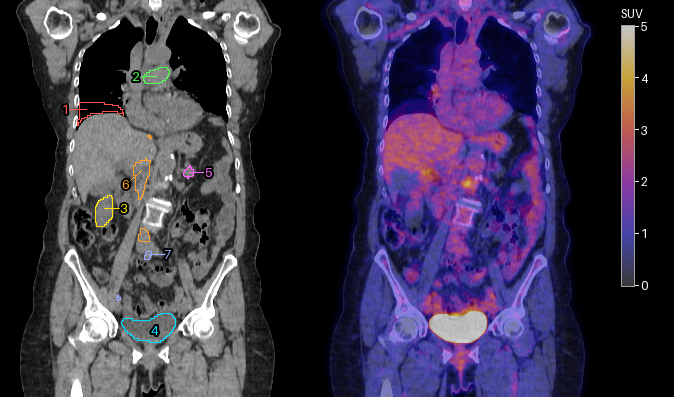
18F-FDG PET/CT, coronal slice; CT on the left, PET fused with CT on the right.
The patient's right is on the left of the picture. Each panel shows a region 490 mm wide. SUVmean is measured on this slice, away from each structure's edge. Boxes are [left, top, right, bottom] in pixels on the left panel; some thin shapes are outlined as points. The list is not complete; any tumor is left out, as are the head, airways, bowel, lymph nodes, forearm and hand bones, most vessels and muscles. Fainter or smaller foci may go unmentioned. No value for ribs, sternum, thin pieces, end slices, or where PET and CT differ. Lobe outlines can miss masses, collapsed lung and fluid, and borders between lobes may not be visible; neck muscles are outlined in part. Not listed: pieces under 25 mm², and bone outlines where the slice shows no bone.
The plane lies in the middle of the trunk.
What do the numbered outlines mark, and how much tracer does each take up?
1: right lower lobe, SUVmean 1.2
2: pulmonary artery, SUVmean 2.0
3: right kidney
4: urinary bladder, peak above SUV 5, the top of the scale
5: pancreas
6: inferior vena cava, SUVmean 2.1
7: right iliac or femoral artery
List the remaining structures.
Left adrenal gland: [177, 167, 179, 176]
Gallbladder: [90, 183, 114, 196]
Liver: [73, 114, 155, 201]; SUVmean 2.3
Left lower lobe: [203, 104, 212, 111] and [223, 116, 226, 120]
Right middle lobe: [79, 86, 122, 106]; SUVmean 0.7
Left upper lobe: [166, 18, 226, 117]; SUVmean 0.5
Right upper lobe: [79, 19, 141, 90]; SUVmean 0.5
Stomach: [171, 132, 201, 155]; SUVmean 2.2
Myocardium: outline 178,95 187,95 192,98 199,105 201,115 196,124 189,129 171,131 165,127 164,121 169,125 183,126 187,125 194,117 191,105 182,99 177,99; SUVmean 1.5
Left atrium: [160, 95, 174, 118]; SUVmean 1.8
Right atrium: [124, 100, 158, 129]; SUVmean 1.9
Left ventricle: [166, 100, 193, 125]; SUVmean 1.9
Right ventricle: [155, 126, 161, 131]
Aorta: [158, 148, 174, 182] and [145, 46, 170, 62]; SUVmean 2.0
Left common iliac artery: [152, 246, 158, 255]
Left external iliac artery: [182, 297, 185, 301]
Left external iliac or femoral vein: [180, 302, 186, 313]
Right external iliac or femoral vein: [114, 300, 120, 312]
Right common iliac vein: [137, 246, 145, 252]
Portal and splenic vein: [184, 162, 189, 168]
Left gluteus medius: [228, 269, 241, 319]; SUVmean 0.8
Right gluteus medius: [49, 263, 70, 335]; SUVmean 0.8
Left gluteus minimus: [216, 278, 230, 324]; SUVmean 0.7
Right gluteus minimus: [68, 272, 83, 326]; SUVmean 0.8
Left iliopsoas: outline 219,263 221,264 218,275 209,286 200,305 195,308 188,308 184,299 180,265 186,267 196,290 211,277 and [204, 332, 221, 356]; SUVmean 1.0
Right iliopsoas: outline 132,220 136,221 136,229 128,261 113,305 107,310 101,305 91,289 82,273 82,269 87,272 96,285 107,286 116,253 and [82, 346, 92, 363]; SUVmean 0.9
Left ilium and acetabulum: outline 226,255 234,256 236,264 226,272 218,285 212,299 213,315 210,317 209,315 202,315 195,321 191,335 183,335 181,331 178,331 180,323 187,314 202,305 207,293 219,275; SUVmean 1.2
Left pubic bone: [158, 346, 168, 363]
Right ilium and acetabulum: outline 69,249 75,251 79,270 98,303 112,314 117,323 117,333 114,336 109,336 108,328 100,320 86,317 85,307 87,300 82,286 73,269 65,261 65,256; SUVmean 1.2
Right pubic bone: [132, 350, 141, 363]
Left clavicle: [203, 12, 212, 18]
Right clavicle: [97, 14, 104, 20]
Left femur: [194, 318, 212, 338]; SUVmean 0.7
Right femur: [77, 318, 106, 342] and [70, 378, 82, 396] and [69, 339, 74, 345]; SUVmean 0.7
Left humerus: [233, 11, 259, 38]; SUVmean 0.5
Right humerus: [44, 7, 71, 38]; SUVmean 0.5
Left scapula: [234, 33, 246, 45] and [223, 14, 229, 20]
Vertebrae (parts of three levels): [149, 0, 161, 6] and [153, 199, 169, 205] and [143, 204, 166, 226]; SUVmean 2.2
Right ribs: [109, 21, 118, 29] and [93, 35, 99, 41] and [79, 49, 84, 57] and [75, 63, 79, 71] and [74, 77, 78, 87] and [74, 95, 78, 106] and [73, 116, 76, 127] and [69, 141, 73, 152] and [69, 165, 72, 175] and [72, 188, 75, 196]
Left ribs: [188, 19, 199, 27] and [208, 32, 216, 38] and [220, 44, 225, 50] and [224, 54, 228, 62] and [227, 70, 230, 78] and [226, 86, 230, 96] and [226, 105, 230, 117] and [228, 132, 232, 145] and [235, 158, 238, 169] and [236, 184, 239, 192]
Further areas of uptake in the abdomen or pelvis: [155, 181, 159, 185]; peak SUV 4.2 in this picture.